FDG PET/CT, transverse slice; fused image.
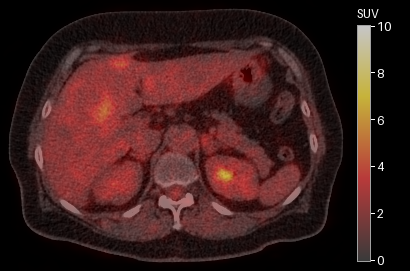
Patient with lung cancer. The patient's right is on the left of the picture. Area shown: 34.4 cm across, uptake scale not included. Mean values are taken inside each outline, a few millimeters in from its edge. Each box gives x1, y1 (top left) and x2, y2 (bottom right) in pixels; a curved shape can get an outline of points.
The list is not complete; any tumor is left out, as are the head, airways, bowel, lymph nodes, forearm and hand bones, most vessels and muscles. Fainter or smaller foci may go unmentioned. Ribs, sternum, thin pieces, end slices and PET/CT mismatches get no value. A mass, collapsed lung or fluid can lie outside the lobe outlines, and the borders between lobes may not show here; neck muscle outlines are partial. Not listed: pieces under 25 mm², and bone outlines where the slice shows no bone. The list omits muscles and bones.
The slice passes through the abdomen.
Left adrenal: x1=203 y1=136 x2=223 y2=153. Right adrenal: x1=131 y1=152 x2=148 y2=161. Left kidney x1=204 y1=156 x2=257 y2=201: mean SUV 3.3. Right kidney, x1=92 y1=160 x2=142 y2=204, mean SUV 2.7. Liver, x1=43 y1=51 x2=248 y2=205, mean SUV 2.4 away from the foci. Pancreas, outline 211,111 225,112 241,134 264,149 271,160 265,175 261,175 250,156 217,138 218,120 206,113, mean SUV 1.7. Spleen, x1=258 y1=165 x2=299 y2=205, mean SUV 1.9. Stomach with its contents, x1=232 y1=60 x2=271 y2=107, mean SUV 1.6. Aorta x1=164 y1=125 x2=197 y2=151: mean SUV 1.9. IVC x1=131 y1=129 x2=160 y2=153: mean SUV 2.0. Portal or splenic vein at x1=123 y1=116 x2=150 y2=128.
Increased uptake in or close to the left kidney lies at x1=216 y1=167 x2=234 y2=183; SUV up to 6.9 here.
Focal uptake in the liver, at x1=97 y1=98 x2=110 y2=121: SUV up to 5.0 here. There is a focus of increased uptake in the liver (SUV up to 4.5 here), at x1=116 y1=62 x2=125 y2=65.